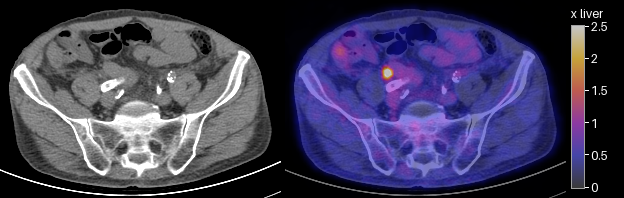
FDG PET/CT, axial slice; CT on the left, PET fused with CT on the right.
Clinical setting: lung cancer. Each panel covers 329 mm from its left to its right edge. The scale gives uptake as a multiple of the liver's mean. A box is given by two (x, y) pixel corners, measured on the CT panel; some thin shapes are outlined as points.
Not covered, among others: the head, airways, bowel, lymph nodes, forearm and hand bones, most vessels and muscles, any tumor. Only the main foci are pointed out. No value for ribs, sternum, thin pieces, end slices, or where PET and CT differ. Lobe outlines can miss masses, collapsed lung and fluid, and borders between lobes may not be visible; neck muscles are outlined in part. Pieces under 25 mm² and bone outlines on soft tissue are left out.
The slice passes through the pelvis.
Left iliac artery at (167, 71)-(175, 82). Right iliac artery: (101, 78)-(123, 91). Left iliac vein: (153, 93)-(170, 105). Right iliac vein: (101, 92)-(115, 106). Left paraspinal muscles at (146, 169)-(165, 178). Right paraspinal muscles, (111, 164)-(133, 178), about 0.7 x liver. Left gluteus maximus outline (243, 130) (250, 133) (240, 150) (202, 168) (196, 167) (207, 151): about 0.4 x liver. Right gluteus maximus, (36, 140)-(84, 174), about 0.4 x liver. The left gluteus medius is at outline (251, 75) (258, 81) (257, 102) (251, 115) (210, 145) (200, 147) (199, 141) (208, 121) (242, 95), about 0.4 x liver. The right gluteus medius is at outline (15, 92) (24, 95) (67, 129) (76, 140) (78, 149) (68, 151) (34, 131) (17, 107), about 0.5 x liver. The left iliopsoas muscle is at (169, 61)-(232, 111), about 0.4 x liver. Right iliopsoas muscle, (36, 74)-(99, 116), about 0.5 x liver. The left iliac bone is at outline (240, 51) (249, 57) (243, 66) (236, 92) (204, 118) (194, 156) (182, 170) (174, 174) (167, 164) (184, 132) (186, 116) (205, 110) (221, 96) (228, 86), about 0.5 x liver. Right iliac bone, outline (22, 64) (47, 101) (67, 116) (87, 121) (89, 134) (109, 160) (109, 167) (104, 174) (88, 166) (73, 128) (56, 112) (35, 101) (22, 88) (14, 75) (15, 69), about 0.6 x liver. Sacrum, (88, 113)-(185, 175), about 0.6 x liver.
There is increased uptake outside the named organs at (98, 68)-(106, 77) (peak above the display maximum of 2.5 x liver).